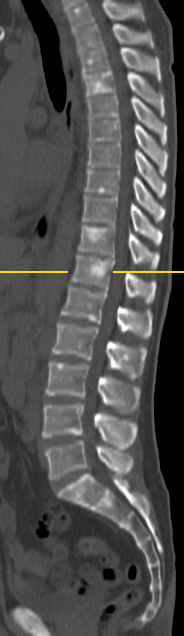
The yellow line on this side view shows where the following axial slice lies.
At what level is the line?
Level: T12.
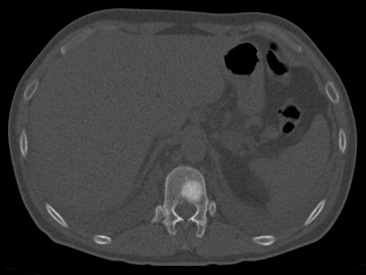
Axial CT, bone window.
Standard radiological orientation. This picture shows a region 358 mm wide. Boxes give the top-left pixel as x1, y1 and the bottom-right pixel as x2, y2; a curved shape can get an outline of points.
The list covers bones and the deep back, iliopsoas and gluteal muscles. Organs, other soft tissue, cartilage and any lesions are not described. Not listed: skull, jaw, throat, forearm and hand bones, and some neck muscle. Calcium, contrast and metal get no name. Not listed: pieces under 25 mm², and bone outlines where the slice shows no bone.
T12 vertebra at x1=163 y1=167 x2=208 y2=236. Left 8th rib: x1=325 y1=81 x2=338 y2=102. The left 9th rib is at x1=339 y1=128 x2=345 y2=151. Left 10th rib at x1=305 y1=200 x2=325 y2=224. The left 11th rib is at x1=254 y1=235 x2=275 y2=244. The left 12th rib is at x1=208 y1=203 x2=215 y2=215. Right 8th rib: x1=25 y1=80 x2=37 y2=97. The right 9th rib is at x1=20 y1=129 x2=27 y2=154. The right 10th rib is at x1=45 y1=203 x2=65 y2=225. Right 11th rib at x1=92 y1=235 x2=110 y2=244. Right 12th rib: x1=152 y1=206 x2=163 y2=221. Left deep back muscles at x1=191 y1=226 x2=248 y2=254. Right deep back muscles: x1=122 y1=226 x2=181 y2=253.